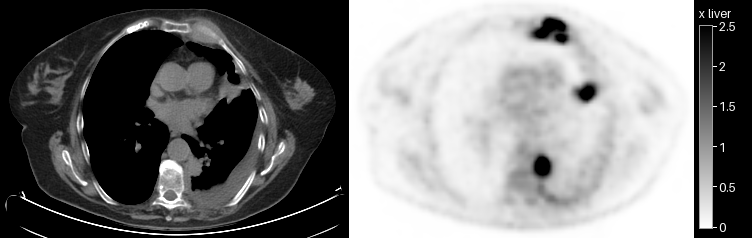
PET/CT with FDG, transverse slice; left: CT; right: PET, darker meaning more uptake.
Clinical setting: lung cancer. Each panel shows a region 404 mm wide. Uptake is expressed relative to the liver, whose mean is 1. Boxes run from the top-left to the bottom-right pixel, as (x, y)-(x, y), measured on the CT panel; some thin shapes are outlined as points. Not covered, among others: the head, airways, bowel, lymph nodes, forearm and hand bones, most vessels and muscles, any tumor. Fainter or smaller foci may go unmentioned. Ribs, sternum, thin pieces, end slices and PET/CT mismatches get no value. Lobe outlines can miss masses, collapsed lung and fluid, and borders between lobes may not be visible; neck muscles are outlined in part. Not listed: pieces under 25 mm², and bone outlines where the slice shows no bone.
Chest.
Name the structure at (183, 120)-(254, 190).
Left lower lobe, mean uptake 0.4 times the liver's.
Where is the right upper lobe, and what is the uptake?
At (97, 30)-(182, 74); mean uptake 0.2 times the liver's.
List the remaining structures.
Left upper lobe: (205, 89)-(257, 125) and outline (190, 42) (226, 52) (231, 57) (239, 82) (229, 81) (227, 72) (220, 72) (207, 56) (192, 50) (187, 45); mean uptake 0.3 times the liver's
Left deep back muscles: (173, 208)-(193, 218)
Left atrium: (160, 101)-(199, 126)
Right scapula: (62, 151)-(86, 184)
Main pulmonary artery: (188, 63)-(210, 90)
Right atrium: (152, 74)-(157, 84)
Right deep back muscles: (149, 207)-(163, 216)
Left ribs: (222, 45)-(244, 71) and (251, 86)-(260, 99) and (260, 109)-(267, 123) and (259, 135)-(264, 151) and (228, 172)-(254, 205)
Right middle lobe: (83, 65)-(153, 115); mean uptake 0.2 times the liver's
Left scapula: (261, 143)-(284, 174)
Sternum: (162, 21)-(189, 32)
Right ribs: (103, 29)-(129, 52) and (81, 78)-(88, 97) and (77, 116)-(82, 132) and (82, 143)-(89, 162) and (95, 184)-(115, 204)
Right lower lobe: (83, 108)-(167, 204); mean uptake 0.2 times the liver's
Aorta: (160, 64)-(185, 91) and (167, 138)-(190, 161); mean uptake 0.8 times the liver's
Vertebra: (153, 162)-(189, 208)
There is a focus of increased uptake in the chest, left of the midline, next to the left lower lobe and the aorta (peak above 2.5 times the liver's mean, the top of the scale), at (182, 154)-(203, 179). Focal uptake in the chest, left of the midline, next to the sternum, at (181, 17)-(220, 43): peak above 2.5 times the liver's mean, the top of the scale. There is a focus of increased uptake in the chest, left of the midline, next to the left upper lobe (peak above 2.5 times the liver's mean, the top of the scale), at (226, 83)-(247, 102).